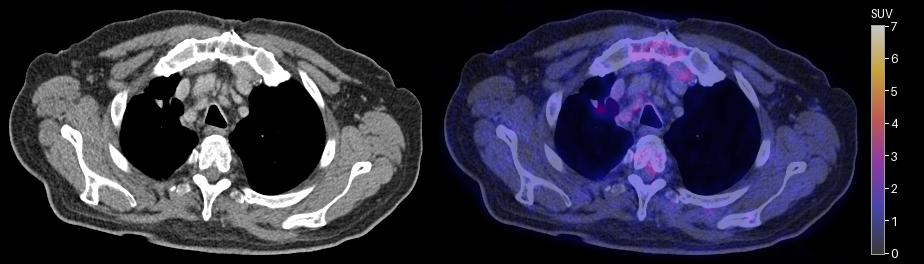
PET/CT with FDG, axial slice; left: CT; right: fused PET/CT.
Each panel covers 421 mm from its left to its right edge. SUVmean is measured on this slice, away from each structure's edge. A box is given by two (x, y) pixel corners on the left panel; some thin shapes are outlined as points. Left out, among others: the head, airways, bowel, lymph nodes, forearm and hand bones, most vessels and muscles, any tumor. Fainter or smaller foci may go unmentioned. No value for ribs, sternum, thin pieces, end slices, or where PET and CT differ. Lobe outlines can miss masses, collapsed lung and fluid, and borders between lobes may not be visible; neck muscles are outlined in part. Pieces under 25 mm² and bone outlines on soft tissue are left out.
Thoracic level.
Left lower lobe at (255, 188)-(275, 193). Left upper lobe, (229, 82)-(323, 192), SUVmean 0.4. Right upper lobe (121, 76)-(197, 176): SUVmean 0.5. The left thyroid lobe is at (220, 96)-(227, 104). The left deep back muscles are at (215, 193)-(243, 218), SUVmean 1.2. Right deep back muscles, (170, 188)-(202, 213), SUVmean 1.0. Left scapula outline (363, 161) (370, 163) (369, 170) (356, 175) (347, 190) (328, 207) (322, 225) (284, 225) (290, 216) (316, 211) (340, 195) (347, 186) (353, 166): SUVmean 1.3. Right scapula, outline (63, 126) (80, 133) (85, 164) (118, 184) (131, 200) (122, 191) (107, 185) (99, 189) (96, 203) (81, 197) (85, 177) (75, 147) (61, 133), SUVmean 1.1. The sternum is at (196, 32)-(256, 63). Vertebrae (parts of three levels) (204, 136)-(225, 143) and (200, 145)-(231, 172) and outline (196, 174) (205, 177) (209, 185) (215, 185) (220, 180) (229, 182) (229, 186) (212, 199) (206, 220) (203, 216) (203, 191) (193, 179) and (176, 185)-(189, 190) and (232, 191)-(243, 201): SUVmean 1.9. The right ribs are at (155, 42)-(185, 76) and (112, 93)-(125, 126) and (110, 145)-(128, 170) and (190, 151)-(196, 161). The left ribs are at outline (260, 48) (272, 54) (275, 63) (289, 74) (288, 78) (275, 86) (274, 84) (269, 86) (264, 81) (261, 73) (271, 73) (273, 65) and (301, 73)-(323, 106) and (321, 142)-(334, 166) and (244, 188)-(311, 207).